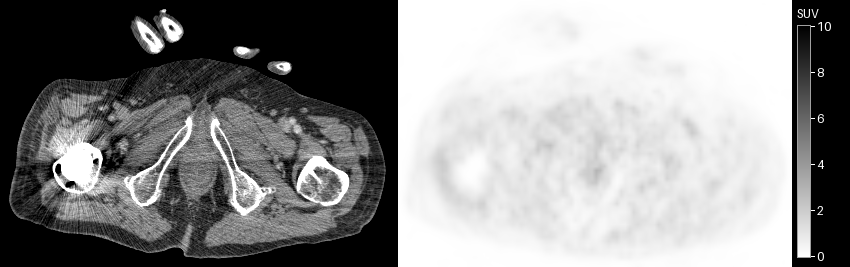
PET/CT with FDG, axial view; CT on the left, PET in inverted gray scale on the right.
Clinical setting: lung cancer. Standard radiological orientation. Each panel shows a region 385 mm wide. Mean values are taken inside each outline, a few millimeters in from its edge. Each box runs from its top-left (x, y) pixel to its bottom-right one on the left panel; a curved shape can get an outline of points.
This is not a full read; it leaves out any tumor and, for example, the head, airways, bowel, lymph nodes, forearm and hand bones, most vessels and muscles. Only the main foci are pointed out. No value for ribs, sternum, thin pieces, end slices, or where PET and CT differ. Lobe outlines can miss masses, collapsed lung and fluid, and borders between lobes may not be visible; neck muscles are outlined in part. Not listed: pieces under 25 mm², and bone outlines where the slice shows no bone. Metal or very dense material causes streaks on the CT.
Pelvic level.
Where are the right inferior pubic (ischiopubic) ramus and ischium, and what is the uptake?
Outline (188, 116) (192, 116) (192, 131) (162, 172) (158, 197) (149, 205) (137, 205) (123, 179) (153, 166) (185, 125); SUVmean 1.0.
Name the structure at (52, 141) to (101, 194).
Right femur, SUVmean 0.4.
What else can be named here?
Left femur: (297, 155) to (348, 205); SUVmean 0.8
Left iliopsoas: (302, 138) to (321, 157); SUVmean 0.8
Left ischium and pubic bone: outline (210, 116) (215, 116) (226, 136) (236, 166) (267, 192) (247, 214) (240, 214) (231, 203) (233, 184) (227, 164) (211, 137); SUVmean 1.0
Right gluteus maximus: (59, 201) to (169, 237); SUVmean 1.0
Left gluteus maximus: (208, 212) to (333, 245); SUVmean 1.0